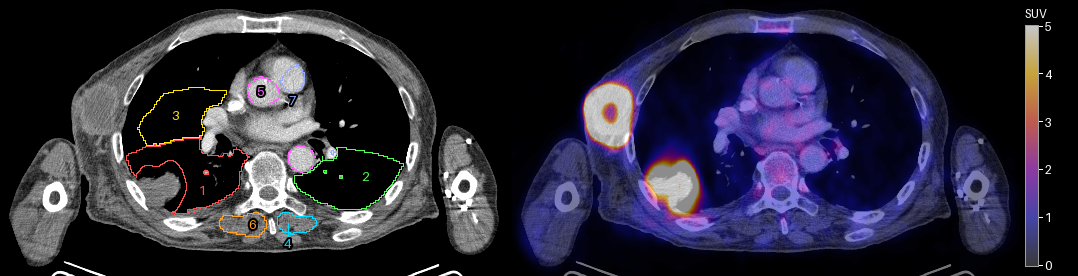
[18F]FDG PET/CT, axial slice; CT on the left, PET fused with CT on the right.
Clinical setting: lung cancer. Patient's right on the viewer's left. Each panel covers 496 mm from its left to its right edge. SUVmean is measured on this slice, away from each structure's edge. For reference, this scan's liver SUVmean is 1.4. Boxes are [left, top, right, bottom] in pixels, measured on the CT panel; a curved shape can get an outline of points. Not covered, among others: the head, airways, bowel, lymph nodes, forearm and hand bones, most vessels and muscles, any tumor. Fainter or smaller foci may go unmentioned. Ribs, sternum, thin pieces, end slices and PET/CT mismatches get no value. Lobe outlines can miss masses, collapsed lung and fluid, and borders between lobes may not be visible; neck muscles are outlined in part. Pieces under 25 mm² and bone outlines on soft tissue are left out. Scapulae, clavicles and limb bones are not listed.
The slice passes through the chest.
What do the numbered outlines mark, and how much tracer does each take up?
1: right lower lobe, SUVmean about 0.6, below the liver
2: left lower lobe, SUVmean about 0.4, well below the liver
3: right middle lobe, SUVmean about 0.4, well below the liver
4: left deep back muscles, SUVmean about 0.7
5: aorta, SUVmean about 1.2, similar to the liver
6: right deep back muscles, SUVmean about 0.6
7: pulmonary artery, SUVmean about 1.0, below the liver
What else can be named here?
Left upper lobe: [277, 33, 409, 162]; SUVmean about 0.2, well below the liver
Right upper lobe: outline 231,33 266,33 275,40 233,73 227,91 188,86 163,92 136,127 145,145 125,155 123,127 131,101 146,75 180,44 203,36; SUVmean about 0.2, well below the liver
Left atrium: [247, 109, 296, 139]; SUVmean about 1.4, similar to the liver
Right atrium: [230, 72, 244, 91]
Right ventricular outflow tract at its junction with the pulmonary artery: [270, 56, 296, 80]
Sternum: [241, 17, 283, 31]
Vertebrae (parts of two levels): [234, 152, 306, 215] and [268, 218, 275, 232]; SUVmean about 1.6
Right ribs: [168, 36, 184, 49] and [123, 75, 142, 105] and [113, 133, 122, 162] and [126, 181, 147, 209] and [244, 182, 248, 189] and [165, 218, 201, 229]
Left ribs: [351, 39, 373, 57] and [399, 89, 413, 119] and [407, 144, 416, 171] and [287, 178, 296, 192] and [385, 183, 401, 205] and [339, 210, 370, 222]
An area of increased uptake lies in the chest, right of the midline, covering [70, 81, 121, 149]; peak over SUV 5, where the scale ends. An area of increased uptake lies in the chest, right of the midline, next to the right lower lobe and a right rib, covering [133, 158, 188, 217]; peak over SUV 5, where the scale ends.